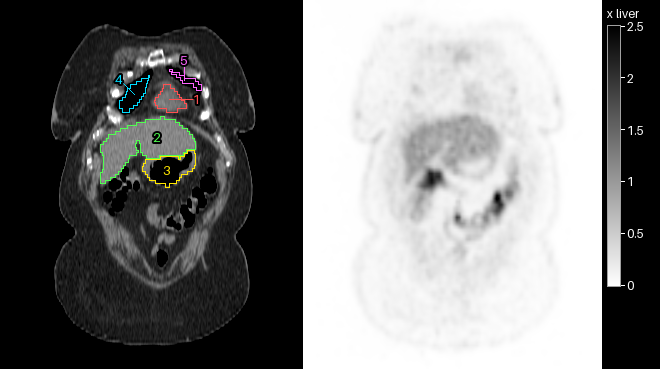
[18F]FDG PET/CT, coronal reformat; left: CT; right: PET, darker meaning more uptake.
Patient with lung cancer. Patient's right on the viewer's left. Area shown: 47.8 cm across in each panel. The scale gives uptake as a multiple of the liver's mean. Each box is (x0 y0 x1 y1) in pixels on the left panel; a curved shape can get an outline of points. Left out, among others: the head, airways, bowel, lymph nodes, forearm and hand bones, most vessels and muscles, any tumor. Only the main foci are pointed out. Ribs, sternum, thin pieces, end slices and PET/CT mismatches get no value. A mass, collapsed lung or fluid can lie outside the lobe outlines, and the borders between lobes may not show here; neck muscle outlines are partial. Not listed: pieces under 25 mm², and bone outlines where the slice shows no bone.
The plane lies in the front part of the trunk.
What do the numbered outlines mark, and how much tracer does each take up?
1: right ventricle, mean uptake 0.5 times the liver's
2: liver, mean uptake on this slice 0.9 times the whole liver's mean
3: stomach, mean uptake 0.4 times the liver's
4: right middle lobe
5: left upper lobe
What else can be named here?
Right upper lobe: (144 75 147 77)
Sternum: (148 50 165 65)
There is increased uptake outside the named organs at (192 194 198 205) (peak above 2.5 times the liver's mean, the top of the scale). Uptake is also increased at (125 172 136 183) (peak uptake 2.3 times the liver's mean).